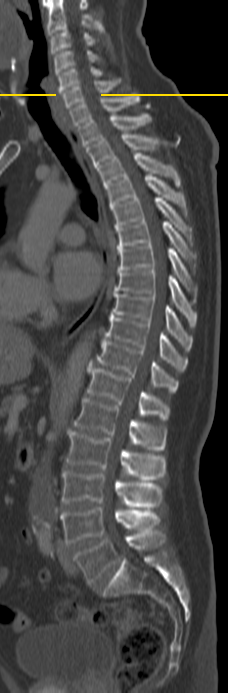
Sagittal CT along the spine; the yellow line, broken over the vertebra, marks the level of the next picture.
Level: C6.
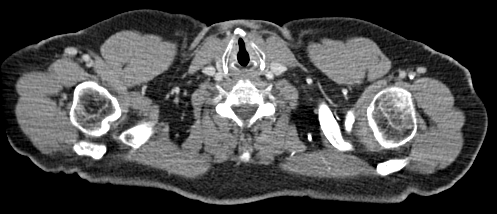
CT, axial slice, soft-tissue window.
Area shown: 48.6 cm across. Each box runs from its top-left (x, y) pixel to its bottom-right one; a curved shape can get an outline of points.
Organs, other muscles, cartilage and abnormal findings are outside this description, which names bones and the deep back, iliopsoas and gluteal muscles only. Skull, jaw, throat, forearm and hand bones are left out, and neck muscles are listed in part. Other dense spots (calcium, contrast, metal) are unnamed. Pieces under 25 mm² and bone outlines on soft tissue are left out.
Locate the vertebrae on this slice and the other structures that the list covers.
Structures:
- C6 vertebra: (214, 80) to (274, 125)
- Part of C7: (262, 103) to (273, 107) and (243, 153) to (248, 158)
- Left clavicle: (318, 103) to (352, 150)
- Right clavicle: (121, 122) to (153, 147)
- Left humerus: (367, 87) to (416, 147)
- Right humerus: (70, 81) to (120, 136)
- Left scapula: (377, 159) to (405, 175) and (344, 112) to (353, 141)
- Right scapula: (74, 141) to (105, 158)
- Left deep back muscles (part): (254, 125) to (279, 156)
- Right deep back muscles (part): (204, 123) to (234, 153)